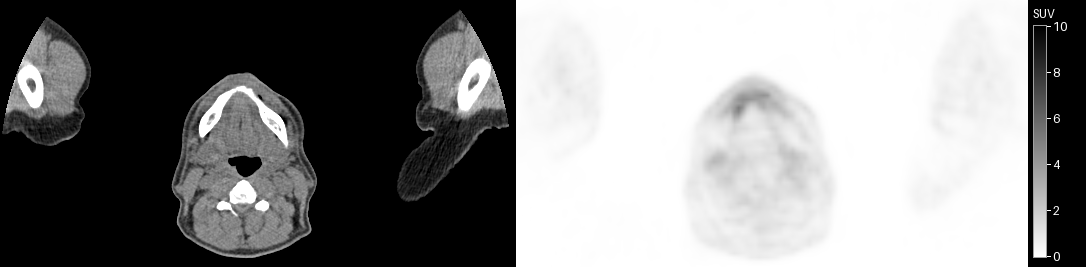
[18F]FDG PET/CT, axial slice; CT on the left, PET in inverted gray scale on the right.
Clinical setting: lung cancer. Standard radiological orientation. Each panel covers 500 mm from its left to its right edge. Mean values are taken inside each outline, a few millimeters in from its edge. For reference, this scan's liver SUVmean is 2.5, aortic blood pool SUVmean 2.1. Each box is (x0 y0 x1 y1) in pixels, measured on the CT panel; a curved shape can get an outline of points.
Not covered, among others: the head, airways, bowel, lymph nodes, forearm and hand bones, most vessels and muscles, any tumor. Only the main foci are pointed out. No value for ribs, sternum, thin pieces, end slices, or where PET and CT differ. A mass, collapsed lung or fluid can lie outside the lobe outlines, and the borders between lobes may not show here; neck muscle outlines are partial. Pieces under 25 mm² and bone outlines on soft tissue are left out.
Level of the middle cervical spine.
Left humerus (457 57 490 111): mean SUV 0.6. Right humerus, (18 63 42 108), mean SUV 0.5. Cervical vertebrae (parts of two levels): (232 181 253 198) and (231 193 236 201) and (257 201 268 207) and (217 202 230 209).
A focus of increased uptake lies at the level of the middle of the neck, over 4 cm in front of the spine, at (216 91 253 116); SUV up to 5.1 here.